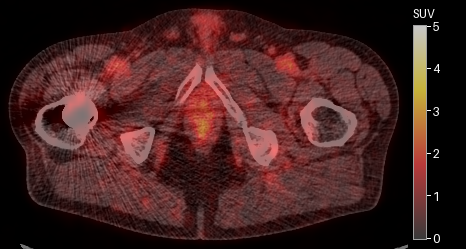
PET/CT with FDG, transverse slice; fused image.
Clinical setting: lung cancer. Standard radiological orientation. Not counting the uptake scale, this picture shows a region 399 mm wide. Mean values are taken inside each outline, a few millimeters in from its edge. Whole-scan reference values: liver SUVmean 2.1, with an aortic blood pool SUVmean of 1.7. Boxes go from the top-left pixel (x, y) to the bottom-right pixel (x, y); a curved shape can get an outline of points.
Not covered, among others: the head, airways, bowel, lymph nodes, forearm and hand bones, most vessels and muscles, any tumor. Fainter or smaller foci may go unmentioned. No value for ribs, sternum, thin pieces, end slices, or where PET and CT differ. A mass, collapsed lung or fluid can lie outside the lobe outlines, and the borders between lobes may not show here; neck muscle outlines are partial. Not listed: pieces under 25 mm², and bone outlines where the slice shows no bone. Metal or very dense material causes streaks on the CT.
Pelvis.
Outlined structures:
- Left gluteus maximus: (220, 159) to (359, 227); SUVmean about 0.6
- Right gluteus maximus: (47, 160) to (182, 224); SUVmean about 0.7
- Left iliopsoas: (300, 83) to (319, 99)
- Left ischium and pubic bone: outline (209, 65) (242, 111) (247, 125) (271, 131) (276, 137) (276, 153) (268, 165) (255, 161) (240, 126) (229, 116) (220, 97) (204, 79); SUVmean about 1.0
- Right ischium: (121, 126) to (154, 162); SUVmean about 0.9
- Right pubic bone: (175, 65) to (200, 105); SUVmean about 1.3
- Left femur: (300, 98) to (357, 147); SUVmean about 0.6
- Right femur: (35, 95) to (96, 149); SUVmean about 0.5